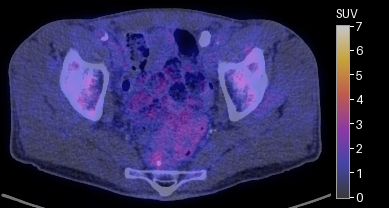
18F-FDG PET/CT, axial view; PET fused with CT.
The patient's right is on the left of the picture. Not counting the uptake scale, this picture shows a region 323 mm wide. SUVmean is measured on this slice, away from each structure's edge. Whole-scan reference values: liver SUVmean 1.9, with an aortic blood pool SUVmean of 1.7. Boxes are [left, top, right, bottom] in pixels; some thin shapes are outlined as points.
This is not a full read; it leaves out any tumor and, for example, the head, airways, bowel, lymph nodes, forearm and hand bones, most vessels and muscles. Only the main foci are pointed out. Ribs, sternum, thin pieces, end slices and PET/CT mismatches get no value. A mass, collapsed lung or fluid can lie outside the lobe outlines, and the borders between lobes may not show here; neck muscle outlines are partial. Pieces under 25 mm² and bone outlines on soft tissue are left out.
Pelvis.
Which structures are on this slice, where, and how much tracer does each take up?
Left external iliac or femoral artery: [215, 33, 226, 43]. Right external iliac or femoral artery at [96, 30, 108, 40]. Left external iliac or femoral vein: [204, 52, 214, 72]. Right external iliac or femoral vein: [107, 40, 122, 66]. Left gluteus maximus [210, 120, 312, 179]: SUVmean 0.6. Right gluteus maximus, [19, 117, 123, 182], SUVmean 0.6. The left gluteus medius is at [252, 52, 312, 131], SUVmean 0.9. The right gluteus medius is at [12, 57, 57, 128], SUVmean 0.8. The left gluteus minimus is at [257, 52, 288, 116], SUVmean 1.3. The right gluteus minimus is at [39, 58, 75, 114], SUVmean 1.0. Left iliopsoas, [220, 26, 274, 57], SUVmean 1.2. Right iliopsoas, [53, 24, 105, 62], SUVmean 1.1. Left ilium and acetabulum, [217, 48, 267, 121], SUVmean 1.7. Right ilium and acetabulum [59, 49, 107, 121]: SUVmean 1.7. Sacrum [125, 168, 206, 194]: SUVmean 0.9.